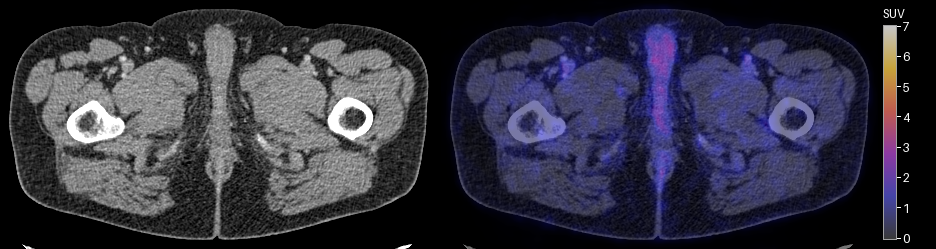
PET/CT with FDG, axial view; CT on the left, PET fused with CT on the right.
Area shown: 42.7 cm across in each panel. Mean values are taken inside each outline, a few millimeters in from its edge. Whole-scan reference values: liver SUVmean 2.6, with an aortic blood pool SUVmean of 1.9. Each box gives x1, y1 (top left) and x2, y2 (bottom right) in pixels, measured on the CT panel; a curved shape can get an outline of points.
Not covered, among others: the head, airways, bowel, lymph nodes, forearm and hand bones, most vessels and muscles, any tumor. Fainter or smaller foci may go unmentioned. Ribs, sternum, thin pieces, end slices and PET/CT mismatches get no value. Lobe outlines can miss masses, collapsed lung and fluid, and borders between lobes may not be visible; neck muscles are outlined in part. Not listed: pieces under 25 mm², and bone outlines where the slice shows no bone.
Level of the upper thighs, below the pelvic bones.
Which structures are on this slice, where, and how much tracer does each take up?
Outlined structures:
- Left gluteus maximus: x1=273 y1=152 x2=372 y2=211; mean SUV 0.5
- Right gluteus maximus: x1=61 y1=158 x2=168 y2=211; mean SUV 0.5
- Left ischium: x1=258 y1=135 x2=264 y2=145
- Left femur: x1=328 y1=97 x2=372 y2=139; mean SUV 0.6
- Right femur: x1=67 y1=100 x2=123 y2=142; mean SUV 0.8